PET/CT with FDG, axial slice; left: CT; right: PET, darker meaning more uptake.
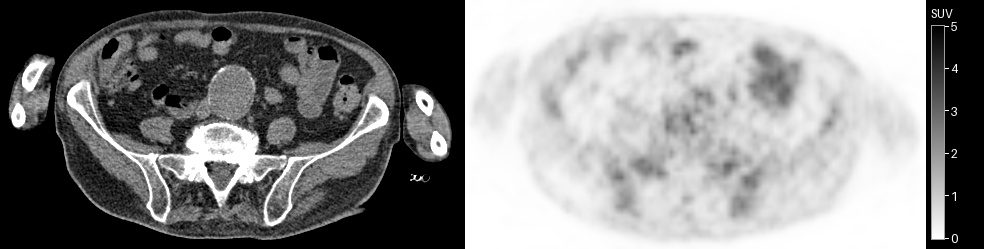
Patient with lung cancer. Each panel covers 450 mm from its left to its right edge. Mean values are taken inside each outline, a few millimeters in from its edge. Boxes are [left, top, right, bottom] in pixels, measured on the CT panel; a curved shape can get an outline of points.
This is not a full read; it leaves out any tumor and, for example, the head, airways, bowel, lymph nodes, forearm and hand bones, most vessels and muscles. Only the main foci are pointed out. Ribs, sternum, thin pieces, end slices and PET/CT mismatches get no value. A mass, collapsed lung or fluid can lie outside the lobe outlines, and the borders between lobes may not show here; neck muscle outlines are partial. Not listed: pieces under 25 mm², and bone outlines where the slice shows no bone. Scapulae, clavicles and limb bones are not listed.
The slice passes through the pelvis.
[{"structure": "aorta", "location": "[209, 66, 255, 115]", "uptake": "SUVmean 1.3"}, {"structure": "left deep back muscles", "location": "[226, 191, 258, 224]", "uptake": "SUVmean 0.6"}, {"structure": "right deep back muscles", "location": "[172, 188, 213, 221]", "uptake": "SUVmean 0.6"}, {"structure": "left gluteus maximus", "location": "[294, 191, 325, 213]", "uptake": "SUVmean 0.7"}, {"structure": "right gluteus maximus", "location": "[135, 203, 142, 208]"}, {"structure": "left gluteus medius", "location": "outline 374,129 381,131 381,138 375,153 358,170 331,179 310,192 299,193 300,182 309,168 320,160 335,156", "uptake": "SUVmean 0.9"}, {"structure": "right gluteus medius", "location": "outline 71,114 76,114 95,136 138,168 147,186 144,195 134,192 130,185 112,175 95,158 72,125", "uptake": "SUVmean 0.8"}, {"structure": "left psoas", "location": "[268, 117, 293, 142]", "uptake": "SUVmean 0.8"}, {"structure": "left iliacus", "location": "[292, 137, 341, 155]", "uptake": "SUVmean 0.8"}, {"structure": "right psoas", "location": "[142, 117, 171, 141]", "uptake": "SUVmean 1.0"}, {"structure": "right iliacus", "location": "[114, 134, 151, 151]"}, {"structure": "left hip bone", "location": "outline 369,94 375,94 387,106 385,124 306,165 291,188 291,207 284,218 273,225 265,224 266,196 285,170 289,157 313,156 339,145 362,119", "uptake": "SUVmean 1.7"}, {"structure": "right hip bone", "location": "outline 80,80 90,83 94,111 108,135 132,152 145,156 151,152 154,154 154,164 170,194 164,221 157,221 146,205 149,188 142,168 106,141 69,104 69,89", "uptake": "SUVmean 1.6"}, {"structure": "sacrum", "location": "outline 248,148 255,149 257,156 285,156 285,164 266,171 258,181 237,181 221,205 204,179 189,181 179,178 155,158 155,154 188,156 200,149 231,152", "uptake": "SUVmean 1.9"}, {"structure": "vertebra", "location": "[188, 123, 258, 150]", "uptake": "SUVmean 1.6"}]